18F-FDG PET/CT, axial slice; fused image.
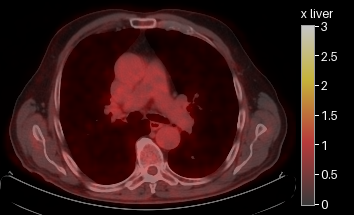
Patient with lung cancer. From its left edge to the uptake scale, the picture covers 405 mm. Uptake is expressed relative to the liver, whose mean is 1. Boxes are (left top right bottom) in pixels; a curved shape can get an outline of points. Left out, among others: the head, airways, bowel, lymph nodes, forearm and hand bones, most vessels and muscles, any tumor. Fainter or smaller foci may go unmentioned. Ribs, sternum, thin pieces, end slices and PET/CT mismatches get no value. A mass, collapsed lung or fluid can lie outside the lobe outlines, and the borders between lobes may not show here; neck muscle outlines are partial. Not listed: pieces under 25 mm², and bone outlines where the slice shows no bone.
The slice passes through the chest.
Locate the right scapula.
Outline 35,125 40,129 44,138 44,147 47,156 61,167 65,173 60,171 46,157 42,142 33,134 33,127.
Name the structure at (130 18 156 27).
Sternum.
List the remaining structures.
Left lower lobe: (168 129 230 178); mean uptake 0.3 times the liver's
Left upper lobe: (146 29 237 144); mean uptake 0.2 times the liver's
Right ribs: (55 74 60 108) and (55 122 63 140) and (63 154 77 175) and outline 136,166 139,173 126,186 118,190 97,191 90,188 93,187 92,184 113,185 120,183 133,173
Left ribs: (190 32 214 46) and (234 78 241 99) and (237 112 244 130) and (225 144 238 168) and outline 166,162 174,174 182,178 203,179 202,181 204,182 196,184 183,184 178,182 164,170
Right upper lobe: (61 29 138 173); mean uptake 0.3 times the liver's
Vertebrae (parts of two levels): outline 147,141 151,141 160,150 162,170 176,184 158,179 154,182 143,181 132,189 128,187 142,171 137,158 140,149 and (150 183 155 190); mean uptake 0.8 times the liver's
Pulmonary artery: outline 152,62 161,66 166,91 190,117 189,126 182,127 171,121 161,112 151,97 132,110 123,109; mean uptake 0.8 times the liver's
Right deep back muscles: (125 184 149 196)
Aorta: (114 55 143 83) and (156 126 180 149); mean uptake 0.9 times the liver's
Left deep back muscles: (157 182 181 194); mean uptake 0.4 times the liver's
Right lower lobe: outline 142,120 147,120 149,131 134,141 134,160 131,172 124,179 113,183 103,184 91,179 87,174 94,170 119,144 127,129; mean uptake 0.4 times the liver's
Left scapula: outline 258,124 263,125 265,130 257,136 252,144 249,158 234,173 235,168 241,164 250,153 250,145 255,138 255,130